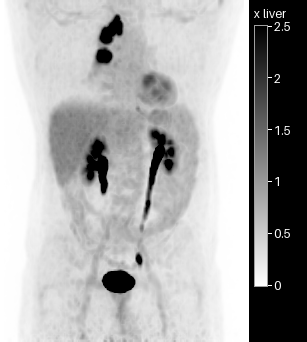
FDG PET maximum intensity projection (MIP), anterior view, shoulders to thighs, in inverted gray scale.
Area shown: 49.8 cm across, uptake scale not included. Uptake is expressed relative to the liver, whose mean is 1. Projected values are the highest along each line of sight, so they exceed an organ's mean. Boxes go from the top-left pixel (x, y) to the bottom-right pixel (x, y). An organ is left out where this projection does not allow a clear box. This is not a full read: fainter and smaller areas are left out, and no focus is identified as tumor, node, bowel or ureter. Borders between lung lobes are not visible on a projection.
Organs that stand out:
Heart: (105, 64) to (177, 115); peak uptake 1.9 times the liver's mean
Liver: (47, 102) to (154, 187); projected value about 1.1 x the liver's mean
Spleen: (146, 104) to (198, 157); projected value about 0.7 x the liver's mean
Left kidney: (143, 121) to (182, 177); peak above 2.5 times the liver's mean, the top of the scale
Right kidney: (75, 129) to (112, 187); peak above 2.5 times the liver's mean, the top of the scale
Urinary bladder: (100, 269) to (136, 295); peak above 2.5 times the liver's mean, the top of the scale
An area of increased uptake lies in the chest, right of the midline, covering (98, 14) to (123, 45); peak above 2.5 times the liver's mean, the top of the scale. Focal uptake in the chest, right of the midline, at (94, 46) to (113, 65): peak above 2.5 times the liver's mean, the top of the scale.
Further increased uptake at (135, 254) to (142, 265) (peak above 2.5 times the liver's mean, the top of the scale) lies outside the named organs, though on this projection it may overlap them. There is also increased uptake at (144, 146) to (163, 212) on this projection (peak above 2.5 times the liver's mean, the top of the scale).